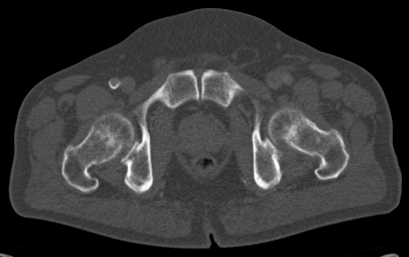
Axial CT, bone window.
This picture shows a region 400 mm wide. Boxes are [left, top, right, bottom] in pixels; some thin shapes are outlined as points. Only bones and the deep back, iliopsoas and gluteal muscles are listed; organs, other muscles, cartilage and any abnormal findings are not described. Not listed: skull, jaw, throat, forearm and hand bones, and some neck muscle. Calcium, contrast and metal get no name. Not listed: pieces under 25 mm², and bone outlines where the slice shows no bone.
Pelvic level.
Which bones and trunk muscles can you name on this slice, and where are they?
The left ischium is at [251, 111, 281, 190]. Left pubic bone at [200, 71, 242, 106]. Right acetabulum, ischium and pubic bone: outline 182,71 192,71 195,75 198,96 175,108 159,100 150,104 145,112 145,126 150,137 153,180 149,190 136,193 125,183 126,166 122,162 134,143 142,139 142,127 134,111 165,82 168,75. The left femur is at [267, 106, 349, 179]. Right femur: [62, 112, 134, 192]. Left gluteus maximus: [223, 164, 381, 233]. The right gluteus maximus is at [33, 183, 187, 234]. Right gluteus medius: [37, 152, 55, 170]. Left iliopsoas at [294, 80, 324, 120]. Right iliopsoas: [77, 86, 110, 116].